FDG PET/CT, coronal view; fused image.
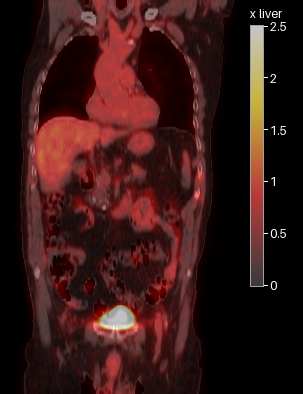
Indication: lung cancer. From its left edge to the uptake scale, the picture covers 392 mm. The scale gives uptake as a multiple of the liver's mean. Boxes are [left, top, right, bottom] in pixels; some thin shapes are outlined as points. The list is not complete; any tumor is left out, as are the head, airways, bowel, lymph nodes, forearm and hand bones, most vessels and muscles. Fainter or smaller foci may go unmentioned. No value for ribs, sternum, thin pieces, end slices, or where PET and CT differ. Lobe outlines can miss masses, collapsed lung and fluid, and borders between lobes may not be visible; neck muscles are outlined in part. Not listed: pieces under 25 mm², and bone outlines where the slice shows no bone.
The plane lies in the middle of the trunk.
[{"structure": "urinary bladder", "location": "[110, 310, 126, 324]", "uptake": "peak above 2.5 times the liver's mean, the top of the scale"}, {"structure": "gallbladder", "location": "[73, 163, 85, 174]"}, {"structure": "liver", "location": "[36, 116, 127, 193]", "uptake": "mean uptake on this slice 0.9 times the whole liver's mean"}, {"structure": "left lower lobe", "location": "[159, 103, 193, 133]", "uptake": "mean uptake 0.2 times the liver's"}, {"structure": "right lower lobe", "location": "outline 43,109 69,109 70,113 81,113 86,118 77,118 76,115 51,115 39,127 40,113 43,112"}, {"structure": "right middle lobe", "location": "[40, 84, 92, 115]", "uptake": "mean uptake 0.2 times the liver's"}, {"structure": "left upper lobe", "location": "[137, 31, 193, 112]", "uptake": "mean uptake 0.2 times the liver's"}, {"structure": "right upper lobe", "location": "[43, 38, 97, 87]", "uptake": "mean uptake 0.1 times the liver's"}, {"structure": "pancreas", "location": "[87, 178, 107, 205] and [131, 166, 146, 183]", "uptake": "mean uptake 0.5 times the liver's"}, {"structure": "spleen", "location": "[181, 153, 190, 187]"}, {"structure": "stomach", "location": "[127, 131, 153, 155]", "uptake": "mean uptake 0.7 times the liver's"}, {"structure": "left thyroid lobe", "location": "[120, 0, 133, 18]"}, {"structure": "right thyroid lobe", "location": "[109, 0, 119, 18]"}, {"structure": "myocardium", "location": "outline 139,94 142,94 143,97 153,97 157,105 160,106 160,115 157,124 154,124 153,127 127,127 126,124 123,124 120,113 124,113 128,121 133,122 134,125 149,125 153,121 155,115 154,106 147,102 146,99 131,99 131,97 138,97"}, {"structure": "right atrium", "location": "[84, 91, 116, 124]", "uptake": "mean uptake 0.7 times the liver's"}, {"structure": "left ventricle", "location": "[121, 97, 154, 124]", "uptake": "mean uptake 0.8 times the liver's"}, {"structure": "right ventricle", "location": "[114, 113, 122, 124]"}, {"structure": "aorta", "location": "[95, 41, 132, 105]", "uptake": "mean uptake 0.8 times the liver's"}, {"structure": "left femoral artery", "location": "[164, 316, 166, 324]"}, {"structure": "left femoral vein", "location": "[155, 319, 160, 337]"}, {"structure": "portal and splenic vein", "location": "[100, 169, 110, 183] and [123, 175, 130, 183]"}, {"structure": "pulmonary artery", "location": "[119, 66, 134, 87]", "uptake": "mean uptake 0.9 times the liver's"}, {"structure": "left pubic bone near the pubic tubercle", "location": "[116, 325, 137, 340]", "uptake": "mean uptake 1.2 times the liver's"}, {"structure": "right pubic bone", "location": "[93, 322, 113, 337]", "uptake": "mean uptake 0.9 times the liver's"}, {"structure": "right ilium", "location": "[34, 269, 39, 277]"}, {"structure": "left clavicle", "location": "[146, 9, 156, 21]"}, {"structure": "right clavicle", "location": "[81, 13, 95, 24]"}, {"structure": "right ribs", "location": "[65, 38, 71, 43] and [51, 56, 55, 65] and [43, 72, 46, 80] and [37, 88, 40, 93] and [35, 103, 38, 112] and [34, 122, 37, 130] and [31, 144, 33, 155] and [32, 166, 35, 174]"}, {"structure": "left ribs", "location": "[150, 28, 163, 33] and [172, 41, 177, 49] and [184, 56, 189, 62] and [190, 72, 194, 77] and [194, 84, 197, 93] and [194, 100, 197, 112] and [194, 119, 197, 130] and [197, 138, 200, 149] and [198, 163, 201, 174] and [195, 191, 199, 196]"}]
On PET there is increased uptake at [100, 306, 133, 327], in or next to the urinary bladder (peak above 2.5 times the liver's mean, the top of the scale).